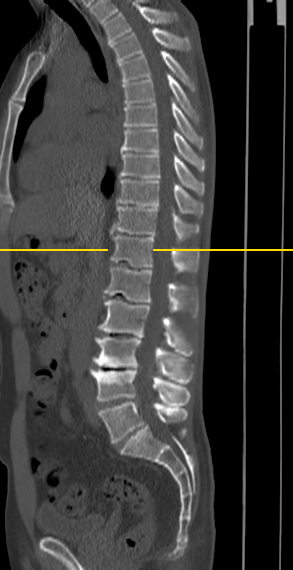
The yellow line on this side view shows where the following axial slice lies.
The line runs through the body of T12.
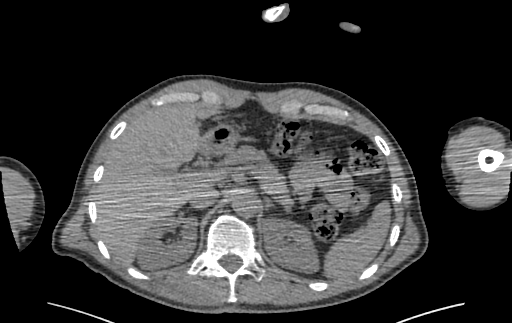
Transverse CT slice, soft-tissue window.
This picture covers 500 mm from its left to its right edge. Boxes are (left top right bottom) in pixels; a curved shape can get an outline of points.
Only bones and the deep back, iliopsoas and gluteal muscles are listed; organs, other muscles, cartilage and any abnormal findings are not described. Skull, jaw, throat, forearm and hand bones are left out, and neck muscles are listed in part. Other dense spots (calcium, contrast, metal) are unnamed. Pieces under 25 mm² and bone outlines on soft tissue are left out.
| Structure | Location |
|---|---|
| T12 vertebra | (200 215 263 300) |
| left 7th rib | (375 137 388 154) |
| left 8th rib | (394 186 400 200) |
| left 9th rib | (391 226 397 245) |
| left 10th rib | (360 266 376 277) |
| left 11th rib | (309 283 325 290) |
| right 7th rib | (111 123 123 137) |
| right 8th rib | (94 166 102 180) |
| right 9th rib | (89 203 96 220) |
| right 10th rib | (98 241 108 257) |
| right 11th rib | (129 269 146 277) |
| right 12th rib | (188 255 205 273) |
| left humerus | (478 149 503 171) |
| left deep back muscles | (238 274 307 302) |
| right deep back muscles | (160 277 228 302) |